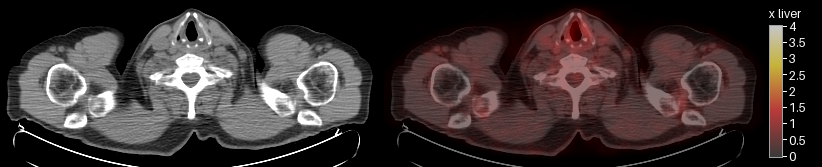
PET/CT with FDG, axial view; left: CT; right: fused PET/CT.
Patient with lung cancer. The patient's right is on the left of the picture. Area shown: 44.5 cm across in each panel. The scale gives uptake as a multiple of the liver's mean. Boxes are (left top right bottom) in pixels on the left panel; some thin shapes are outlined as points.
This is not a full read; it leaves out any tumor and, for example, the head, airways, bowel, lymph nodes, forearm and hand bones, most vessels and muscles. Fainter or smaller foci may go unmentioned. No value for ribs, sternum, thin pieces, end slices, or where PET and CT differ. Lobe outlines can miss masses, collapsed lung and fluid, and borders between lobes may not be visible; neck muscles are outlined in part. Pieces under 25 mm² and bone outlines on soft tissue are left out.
Lower neck and top of the chest.
Left deep back muscles at (198 88 218 112). The right deep back muscles are at (159 89 184 113). Left clavicle: (262 86 295 113). The right clavicle is at (87 92 112 114). Left humerus: (297 62 337 105). Right humerus at (46 64 85 105). Left scapula: (298 109 320 124). Right scapula at (65 113 86 127). The vertebrae (parts of two levels) are at (176 54 202 68) and outline 199,67 208,74 220,75 222,80 204,86 197,93 193,102 193,117 189,118 189,99 186,93 175,85 159,85 156,80 173,74 179,68. Right rib: (150 70 170 79). Left rib: (209 66 230 76).